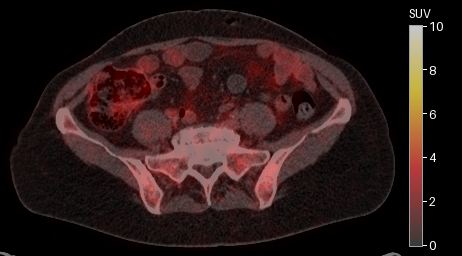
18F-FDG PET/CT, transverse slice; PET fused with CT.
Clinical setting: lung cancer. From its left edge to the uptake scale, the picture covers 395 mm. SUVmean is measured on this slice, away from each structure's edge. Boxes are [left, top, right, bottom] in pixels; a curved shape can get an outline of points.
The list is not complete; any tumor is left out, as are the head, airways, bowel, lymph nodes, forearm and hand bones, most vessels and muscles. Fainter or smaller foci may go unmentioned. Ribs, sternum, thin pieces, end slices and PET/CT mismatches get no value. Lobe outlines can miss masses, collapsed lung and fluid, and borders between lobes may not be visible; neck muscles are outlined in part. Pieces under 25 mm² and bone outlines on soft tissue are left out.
Pelvis.
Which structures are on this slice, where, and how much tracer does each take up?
| Structure | Location | Uptake |
|---|---|---|
| left iliac artery | [230, 110, 238, 118] | - |
| right iliac artery | [165, 110, 175, 118] | - |
| left iliac vein | [222, 119, 240, 129] | - |
| left paraspinal muscles | [215, 184, 252, 209] | mean SUV 0.7 |
| right paraspinal muscles | [165, 185, 203, 212] | mean SUV 0.7 |
| right gluteus maximus | [130, 196, 137, 201] | - |
| left gluteus medius | outline 335,124 341,125 335,143 314,163 282,181 281,171 287,159 310,137 | mean SUV 0.7 |
| right gluteus medius | outline 67,134 86,140 117,160 135,177 137,187 76,155 65,144 | mean SUV 0.8 |
| left psoas muscle | [239, 104, 274, 133] | mean SUV 0.9 |
| left iliacus muscle | outline 316,120 318,120 317,124 291,143 280,147 273,147 270,144 282,134 312,124 | - |
| right psoas muscle | [133, 110, 169, 143] | mean SUV 1.1 |
| right iliacus muscle | outline 90,131 97,133 116,147 138,148 143,151 143,155 133,156 116,152 97,136 91,135 | - |
| left iliac bone | outline 341,96 348,97 351,104 349,118 309,133 284,157 275,179 271,204 261,209 255,185 273,154 291,147 305,133 323,124 338,106 | mean SUV 2.0 |
| right iliac bone | outline 59,107 67,107 75,123 111,151 140,160 163,193 158,207 160,213 147,209 135,174 121,159 77,133 59,130 56,126 | mean SUV 1.9 |
| sacrum | [145, 139, 269, 196] | mean SUV 1.6 |
| vertebra | [182, 127, 235, 139] | - |